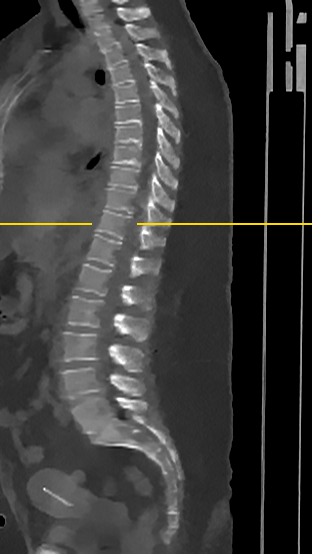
The yellow line on this side view shows where the following axial slice lies.
The line runs through the body of T11.
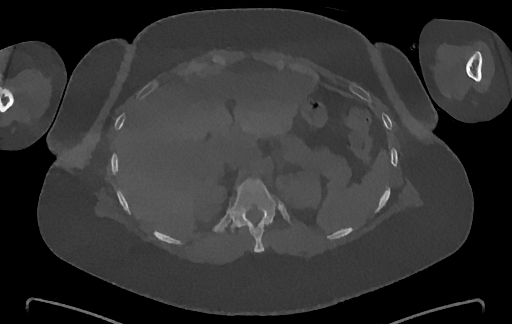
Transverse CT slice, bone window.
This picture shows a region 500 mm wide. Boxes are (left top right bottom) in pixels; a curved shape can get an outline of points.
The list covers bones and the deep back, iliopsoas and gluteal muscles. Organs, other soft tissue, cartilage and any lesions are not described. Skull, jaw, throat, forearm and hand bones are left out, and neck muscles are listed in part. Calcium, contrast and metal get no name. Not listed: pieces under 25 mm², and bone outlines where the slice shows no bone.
Part of T10: (250 226 263 252). The T11 vertebra is at (229 178 275 232). Left 6th rib at (351 84 370 101). The left 7th rib is at (381 113 391 129). Left 8th rib: (391 148 396 166). The left 9th rib is at (374 188 390 214). Left 10th rib at (326 229 350 238). Left 11th rib at (278 204 289 220). The right 6th rib is at (137 82 156 98). Right 7th rib at (115 113 123 129). Right 8th rib: (112 155 117 174). Right 9th rib: (117 192 130 214). The right 10th rib is at (155 232 183 244). Right 11th rib: (212 209 232 231). Left humerus at (467 49 483 80). Right humerus at (0 84 13 111). Left deep back muscles: (264 227 319 252). Right deep back muscles: (191 232 253 258).